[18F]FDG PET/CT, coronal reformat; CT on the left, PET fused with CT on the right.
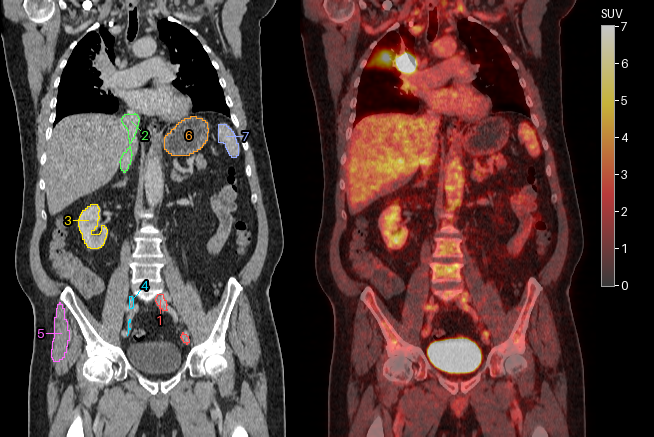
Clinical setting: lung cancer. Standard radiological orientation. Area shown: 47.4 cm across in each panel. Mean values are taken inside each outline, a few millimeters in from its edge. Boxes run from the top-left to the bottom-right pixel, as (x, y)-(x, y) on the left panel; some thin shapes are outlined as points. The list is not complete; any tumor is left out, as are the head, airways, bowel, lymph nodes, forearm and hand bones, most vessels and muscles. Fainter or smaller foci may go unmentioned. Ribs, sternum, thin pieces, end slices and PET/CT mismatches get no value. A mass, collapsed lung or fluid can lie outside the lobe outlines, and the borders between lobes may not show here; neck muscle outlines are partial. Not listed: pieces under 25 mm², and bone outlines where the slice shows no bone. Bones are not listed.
The plane lies in the middle of the trunk.
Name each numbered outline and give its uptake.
1: left iliac or femoral vein, SUVmean 2.5
2: inferior vena cava, SUVmean 3.4
3: right kidney, SUVmean 3.9
4: right iliac vein
5: right gluteus medius, SUVmean 0.9
6: stomach, SUVmean 1.0
7: spleen, SUVmean 2.9
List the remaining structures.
Left adrenal gland: (171, 169)-(187, 183)
Right adrenal gland: (112, 176)-(126, 187)
Urinary bladder: (127, 341)-(180, 374); peak above SUV 7, the top of the scale
Liver: (45, 114)-(137, 215); SUVmean 3.3
Left lower lobe: (192, 98)-(228, 115); SUVmean 0.3
Right lower lobe: (53, 88)-(117, 125); SUVmean 0.7
Right middle lobe: (58, 73)-(113, 100); SUVmean 0.7
Left upper lobe: (157, 19)-(222, 102); SUVmean 0.6
Right upper lobe: (70, 28)-(113, 55) and (62, 66)-(98, 80); SUVmean 1.2
Pancreas: (195, 156)-(205, 170); SUVmean 2.1
Myocardium: (164, 94)-(189, 121); SUVmean 1.9
Left atrium: (126, 88)-(170, 115); SUVmean 2.7
Right atrium: (129, 111)-(133, 113)
Left ventricle: (167, 99)-(175, 113)
Aorta: (145, 154)-(163, 205) and (132, 39)-(156, 57); SUVmean 3.1
Left iliac artery: (164, 293)-(170, 301)
Left external iliac artery: (184, 330)-(188, 335)
Right external iliac artery: (121, 330)-(127, 335)
Right iliac artery: (124, 306)-(128, 310)
Portal and splenic vein: (187, 158)-(192, 172)
Pulmonary artery: (109, 58)-(168, 85); SUVmean 2.2
Left gluteus medius: (237, 293)-(256, 352); SUVmean 1.1
Left gluteus minimus: (228, 308)-(244, 357); SUVmean 1.0
Right gluteus minimus: (67, 309)-(81, 355); SUVmean 0.9
Left iliopsoas: outline (170, 257) (182, 280) (185, 283) (189, 283) (197, 293) (204, 313) (215, 305) (223, 289) (225, 289) (224, 305) (212, 324) (207, 337) (200, 342) (193, 340) (187, 324) (173, 303) (166, 278) (166, 264) and (220, 366)-(236, 397); SUVmean 1.1
Right iliopsoas: outline (125, 244) (128, 248) (127, 292) (121, 322) (117, 330) (116, 342) (110, 344) (99, 335) (94, 326) (84, 316) (79, 307) (79, 302) (96, 319) (101, 318) (107, 287) (112, 274) (117, 269) (121, 251) and (84, 386)-(95, 402); SUVmean 1.1
On PET there is increased uptake at (87, 214)-(95, 222) and (92, 233)-(100, 243), in or next to the right kidney (brightest of these: peak SUV 6.4 in this picture).
An area of increased uptake lies in the chest, right of the midline, next to the right upper lobe, covering (76, 51)-(116, 74); peak above SUV 7, the top of the scale.